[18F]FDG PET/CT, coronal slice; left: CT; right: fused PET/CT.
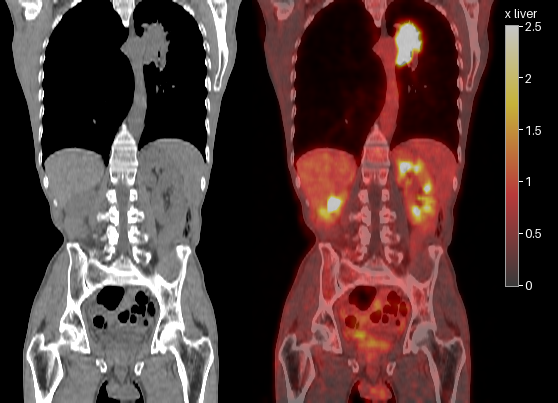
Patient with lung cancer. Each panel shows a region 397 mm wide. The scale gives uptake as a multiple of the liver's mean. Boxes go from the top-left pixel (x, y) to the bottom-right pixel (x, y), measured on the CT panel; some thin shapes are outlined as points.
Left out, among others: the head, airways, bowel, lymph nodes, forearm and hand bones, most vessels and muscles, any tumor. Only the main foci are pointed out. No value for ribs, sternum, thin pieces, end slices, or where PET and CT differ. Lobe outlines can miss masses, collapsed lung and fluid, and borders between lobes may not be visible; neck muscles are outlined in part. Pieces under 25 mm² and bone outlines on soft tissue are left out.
The plane lies in the middle of the trunk.
On this slice:
Left kidney: (153, 169) to (182, 224) and (142, 156) to (166, 183); mean uptake 1.5 times the liver's
Liver: (44, 150) to (103, 205); mean uptake on this slice 1.0 times the whole liver's mean
Left lower lobe: (139, 41) to (206, 158); mean uptake 0.2 times the liver's
Right lower lobe: (42, 56) to (133, 165); mean uptake 0.2 times the liver's
Left upper lobe: (134, 0) to (204, 52); mean uptake 0.2 times the liver's
Right upper lobe: (43, 0) to (127, 102); mean uptake 0.1 times the liver's
Spleen: (153, 144) to (202, 202); mean uptake 0.8 times the liver's
Stomach: (154, 141) to (170, 149)
Aorta: (128, 41) to (146, 136); mean uptake 0.8 times the liver's
Left gluteus medius: (186, 259) to (213, 333); mean uptake 0.3 times the liver's
Right gluteus medius: outline (63, 250) (67, 253) (63, 290) (51, 309) (50, 315) (43, 322) (40, 333) (35, 333) (32, 336) (30, 319) (32, 318) (33, 309) (42, 296) (51, 272); mean uptake 0.4 times the liver's
Left gluteus minimus: (180, 287) to (196, 336); mean uptake 0.3 times the liver's
Right gluteus minimus: outline (63, 294) (65, 297) (65, 305) (58, 322) (58, 327) (52, 330) (51, 333) (42, 333) (44, 328) (51, 325) (58, 315) (60, 300)
Left psoas: outline (138, 178) (141, 178) (148, 197) (155, 233) (150, 233) (147, 227) (149, 212) (144, 208) (140, 199) (141, 191)
Left iliopsoas: (161, 256) to (177, 277)
Right psoas: (101, 178) to (106, 193) and (95, 200) to (100, 211)
Left ilium and acetabulum: (151, 244) to (191, 352); mean uptake 0.5 times the liver's
Left inferior pubic (ischiopubic) ramus: (134, 362) to (143, 374)
Right ilium and acetabulum: (59, 244) to (89, 352); mean uptake 0.6 times the liver's
Right inferior pubic (ischiopubic) ramus: (96, 359) to (105, 371)
Sacrum: (85, 259) to (155, 293); mean uptake 0.7 times the liver's
Left femur: (160, 328) to (213, 402); mean uptake 0.2 times the liver's
Right femur: (26, 328) to (75, 402); mean uptake 0.3 times the liver's
Right humerus: (18, 0) to (42, 8)
Left scapula: (207, 0) to (227, 90); mean uptake 0.5 times the liver's
Right scapula: (25, 3) to (42, 21)
Vertebrae (parts of 9 levels): (113, 0) to (133, 11) and (119, 12) to (130, 24) and (114, 131) to (134, 143) and (109, 147) to (136, 165) and (109, 169) to (135, 183) and (106, 191) to (115, 202) and (130, 191) to (136, 199) and (95, 206) to (117, 224) and (128, 206) to (143, 221) and (101, 228) to (117, 243) and (128, 231) to (146, 243) and (90, 244) to (113, 258) and (133, 250) to (149, 261) and (113, 256) to (133, 268); mean uptake 0.8 times the liver's
Right ribs: (72, 0) to (81, 5) and (53, 16) to (60, 27) and (43, 41) to (47, 46) and (40, 56) to (44, 61) and (39, 72) to (42, 83) and (39, 91) to (43, 99) and (40, 106) to (43, 118) and (39, 125) to (42, 140) and (39, 153) to (41, 161) and (44, 178) to (47, 186)
Left ribs: (184, 6) to (193, 15) and (199, 25) to (205, 36) and (203, 44) to (208, 52) and (205, 59) to (210, 68) and (205, 78) to (210, 90) and (205, 100) to (209, 111) and (205, 119) to (208, 133) and (205, 147) to (208, 158) and (201, 178) to (204, 190)
On PET there is increased uptake at (147, 162) to (167, 174), (161, 206) to (168, 215) and (172, 184) to (177, 193), in or next to the left kidney (brightest of these: peak over 2.5 x liver, where the scale ends).
An area of increased uptake lies in the chest, left of the midline, next to the left upper lobe and the aorta, covering (143, 22) to (170, 65); peak over 2.5 x liver, where the scale ends.
Further areas of uptake in the abdomen or pelvis: (75, 197) to (88, 211); peak over 2.5 x liver, where the scale ends.